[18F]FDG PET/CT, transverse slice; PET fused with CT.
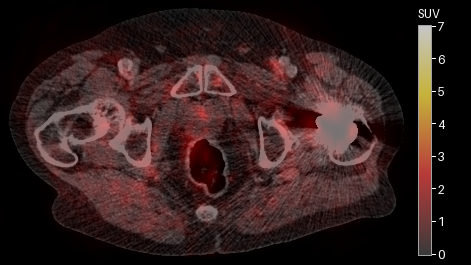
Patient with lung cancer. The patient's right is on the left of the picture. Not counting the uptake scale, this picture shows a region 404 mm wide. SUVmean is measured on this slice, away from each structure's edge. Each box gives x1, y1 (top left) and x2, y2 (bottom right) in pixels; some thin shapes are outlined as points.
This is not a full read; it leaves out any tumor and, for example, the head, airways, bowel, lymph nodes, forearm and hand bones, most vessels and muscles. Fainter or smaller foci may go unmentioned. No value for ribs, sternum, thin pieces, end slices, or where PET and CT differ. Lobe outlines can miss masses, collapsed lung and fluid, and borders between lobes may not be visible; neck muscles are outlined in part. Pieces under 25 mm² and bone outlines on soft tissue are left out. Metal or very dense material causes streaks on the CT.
Pelvis.
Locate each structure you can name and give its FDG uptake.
[{"structure": "right femoral artery", "location": "x1=120 y1=59 x2=129 y2=70"}, {"structure": "left gluteus maximus", "location": "x1=234 y1=174 x2=373 y2=230", "uptake": "mean SUV 0.7"}, {"structure": "right gluteus maximus", "location": "x1=66 y1=171 x2=182 y2=241", "uptake": "mean SUV 0.9"}, {"structure": "left iliopsoas muscle", "location": "x1=306 y1=79 x2=323 y2=98", "uptake": "mean SUV 1.0"}, {"structure": "right iliopsoas muscle", "location": "x1=84 y1=68 x2=117 y2=92", "uptake": "mean SUV 0.6"}, {"structure": "left pelvic bone", "location": "x1=258 y1=116 x2=297 y2=169", "uptake": "mean SUV 0.7"}, {"structure": "left pubis", "location": "x1=204 y1=64 x2=236 y2=95", "uptake": "mean SUV 1.1"}, {"structure": "right ischium", "location": "x1=110 y1=118 x2=151 y2=167", "uptake": "mean SUV 0.7"}, {"structure": "right pubis", "location": "x1=170 y1=65 x2=202 y2=97", "uptake": "mean SUV 0.8"}, {"structure": "coccyx or lowest sacrum", "location": "x1=197 y1=205 x2=217 y2=220", "uptake": "mean SUV 0.5"}, {"structure": "left femur", "location": "x1=314 y1=108 x2=374 y2=165", "uptake": "mean SUV 0.5"}, {"structure": "right femur", "location": "x1=35 y1=95 x2=128 y2=166", "uptake": "mean SUV 0.6"}]